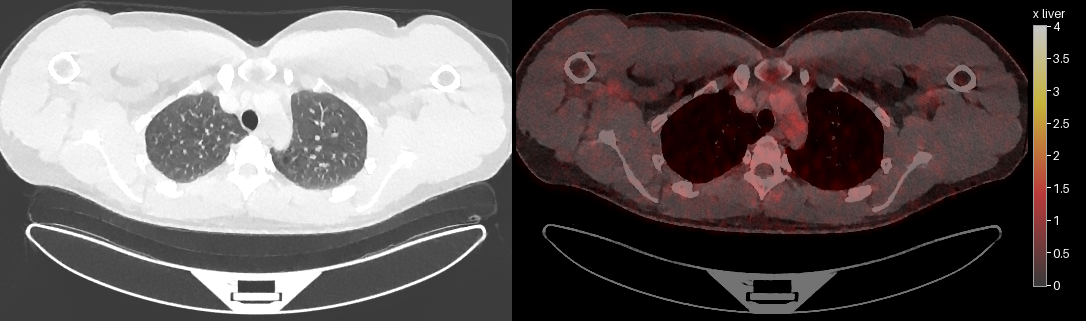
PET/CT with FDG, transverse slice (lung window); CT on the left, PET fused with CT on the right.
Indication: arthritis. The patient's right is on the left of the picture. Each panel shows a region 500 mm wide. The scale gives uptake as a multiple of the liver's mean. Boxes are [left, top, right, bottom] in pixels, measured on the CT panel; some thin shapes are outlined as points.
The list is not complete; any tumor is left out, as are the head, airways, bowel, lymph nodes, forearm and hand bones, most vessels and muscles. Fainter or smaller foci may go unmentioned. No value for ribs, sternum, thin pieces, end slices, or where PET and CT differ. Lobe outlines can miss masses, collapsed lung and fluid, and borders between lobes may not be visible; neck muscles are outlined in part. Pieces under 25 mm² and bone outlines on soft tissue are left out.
The slice passes through the chest.
Structures:
- Left upper lobe: [272, 88, 367, 190]; mean uptake 0.3 times the liver's
- Right upper lobe: [144, 90, 246, 183]; mean uptake 0.3 times the liver's
- Aorta: [255, 91, 291, 144]
- Left deep back muscles: [251, 185, 287, 213]; mean uptake 0.4 times the liver's
- Right deep back muscles: [204, 182, 240, 210]; mean uptake 0.3 times the liver's
- Right clavicle: [219, 65, 232, 87]
- Left humerus: [431, 64, 460, 90]; mean uptake 0.3 times the liver's
- Right humerus: [49, 52, 79, 81]; mean uptake 0.3 times the liver's
- Left scapula: outline 404,153 413,154 412,163 396,170 387,179 377,200 367,209 359,212 359,207 369,204 375,198 388,174
- Right scapula: outline 86,131 97,133 100,146 113,172 139,202 133,200 112,180 103,156 85,142 83,135
- Sternum: [236, 60, 278, 79]
- Vertebra: [235, 139, 264, 170] and [229, 173, 264, 201]; mean uptake 0.7 times the liver's
- Right ribs: [178, 82, 202, 96] and [135, 114, 150, 131] and [228, 153, 234, 163] and [137, 156, 146, 170] and [157, 182, 184, 196]
- Left ribs: [314, 79, 331, 91] and [360, 108, 373, 125] and [266, 155, 273, 170] and [365, 159, 374, 173] and [329, 186, 354, 201]